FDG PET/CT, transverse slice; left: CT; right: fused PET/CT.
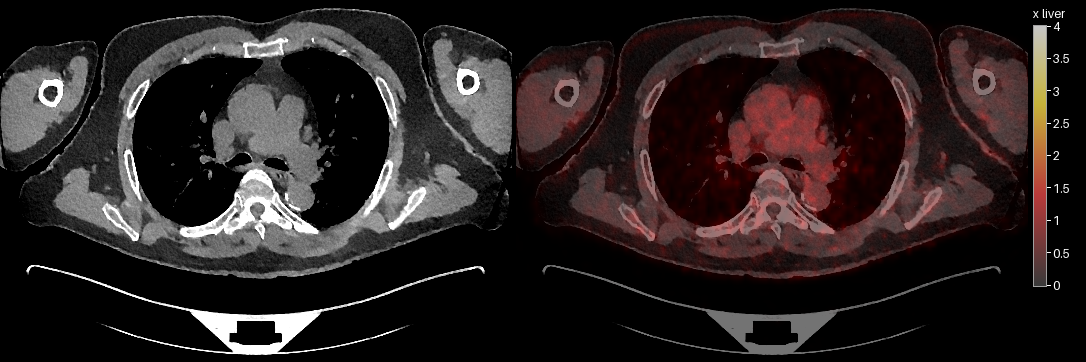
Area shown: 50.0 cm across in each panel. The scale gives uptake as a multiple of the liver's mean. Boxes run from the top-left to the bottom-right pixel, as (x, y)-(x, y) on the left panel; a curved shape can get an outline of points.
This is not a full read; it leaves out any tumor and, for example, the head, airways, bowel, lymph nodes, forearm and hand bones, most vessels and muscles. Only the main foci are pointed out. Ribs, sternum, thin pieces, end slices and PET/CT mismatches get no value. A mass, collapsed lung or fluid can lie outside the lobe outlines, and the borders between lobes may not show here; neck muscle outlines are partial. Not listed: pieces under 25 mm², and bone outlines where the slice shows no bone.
The slice passes through the chest.
Structures:
- Left lower lobe: (302, 185)-(366, 226); mean uptake 0.3 times the liver's
- Right lower lobe: outline (238, 173) (241, 176) (231, 203) (220, 215) (197, 226) (176, 222) (223, 193)
- Left upper lobe: (282, 47)-(389, 198); mean uptake 0.2 times the liver's
- Right upper lobe: (132, 56)-(261, 221); mean uptake 0.2 times the liver's
- Aorta: (227, 87)-(274, 129) and (285, 182)-(314, 210); mean uptake 0.8 times the liver's
- Pulmonary artery: (248, 95)-(316, 181); mean uptake 0.8 times the liver's
- Left deep back muscles: (266, 225)-(307, 248); mean uptake 0.3 times the liver's
- Right deep back muscles: (215, 226)-(257, 247); mean uptake 0.3 times the liver's
- Left humerus: (457, 67)-(479, 93); mean uptake 0.3 times the liver's
- Right humerus: (38, 78)-(62, 106); mean uptake 0.3 times the liver's
- Left scapula: outline (421, 188) (426, 191) (421, 203) (397, 227) (391, 227) (391, 222) (397, 219) (407, 206) (411, 194); mean uptake 0.5 times the liver's
- Right scapula: outline (104, 205) (115, 208) (123, 221) (135, 231) (137, 238) (130, 238) (125, 230) (113, 224) (104, 213)
- Sternum: (242, 38)-(284, 57)
- Vertebrae (parts of two levels): (253, 170)-(264, 175) and outline (241, 185) (247, 191) (258, 188) (269, 191) (269, 206) (291, 223) (291, 229) (284, 229) (271, 221) (263, 224) (245, 222) (232, 232) (224, 232) (227, 223) (244, 209) and (256, 227)-(264, 239)
- Right ribs: (127, 80)-(148, 118) and (124, 151)-(140, 199) and outline (236, 194) (241, 199) (241, 206) (217, 233) (199, 236) (181, 233) (183, 228) (204, 225) (219, 217) (233, 203)
- Left ribs: outline (377, 77) (384, 80) (390, 91) (396, 114) (396, 127) (394, 127) (383, 97) (378, 90) and outline (388, 162) (391, 163) (391, 168) (387, 184) (376, 204) (365, 213) (371, 205) (381, 169) and outline (276, 194) (285, 206) (319, 232) (297, 230) (274, 206) (272, 201)